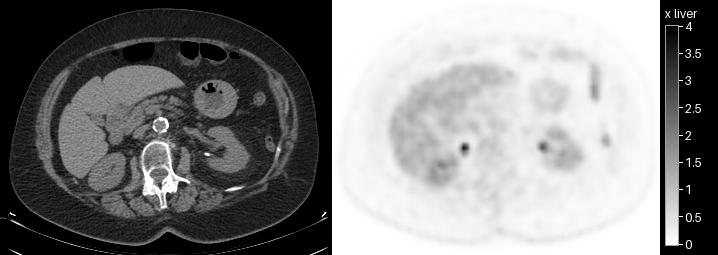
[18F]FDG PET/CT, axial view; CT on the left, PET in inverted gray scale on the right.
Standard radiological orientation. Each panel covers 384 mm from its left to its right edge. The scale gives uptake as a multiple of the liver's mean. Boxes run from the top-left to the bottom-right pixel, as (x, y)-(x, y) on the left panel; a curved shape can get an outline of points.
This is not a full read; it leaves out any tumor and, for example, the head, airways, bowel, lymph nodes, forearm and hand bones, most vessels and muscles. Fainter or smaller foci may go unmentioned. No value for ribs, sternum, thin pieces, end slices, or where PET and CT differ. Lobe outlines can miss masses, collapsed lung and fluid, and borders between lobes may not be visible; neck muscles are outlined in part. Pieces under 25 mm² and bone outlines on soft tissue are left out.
Abdominal level.
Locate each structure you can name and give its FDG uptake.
The gallbladder is at (90, 115)-(103, 124). Left kidney (207, 126)-(248, 171): mean uptake 1.1 times the liver's. The right kidney is at (88, 152)-(125, 189), mean uptake 1.4 times the liver's. Liver (58, 65)-(183, 178): here 1.1 times the whole liver's mean. The pancreas is at (124, 98)-(157, 130) and (170, 97)-(182, 105), mean uptake 0.7 times the liver's. Stomach (194, 80)-(237, 118): mean uptake 0.6 times the liver's. The aorta is at (153, 117)-(167, 132). Inferior vena cava at (133, 125)-(146, 137). The left deep back muscles are at (169, 185)-(215, 211), mean uptake 0.3 times the liver's. The right deep back muscles are at (105, 196)-(157, 216), mean uptake 0.3 times the liver's. Left psoas at (179, 149)-(188, 172). Right psoas at (130, 159)-(139, 181). Vertebrae (parts of two levels), (141, 141)-(189, 194) and (149, 183)-(172, 208), mean uptake 0.7 times the liver's. Left rib: (227, 186)-(242, 191).
On PET there is increased uptake at (208, 144)-(213, 149), in or next to the left kidney (peak uptake 2.6 times the liver's mean).
Further areas of uptake in the abdomen or pelvis: (129, 144)-(135, 151); peak uptake 3.6 times the liver's mean.